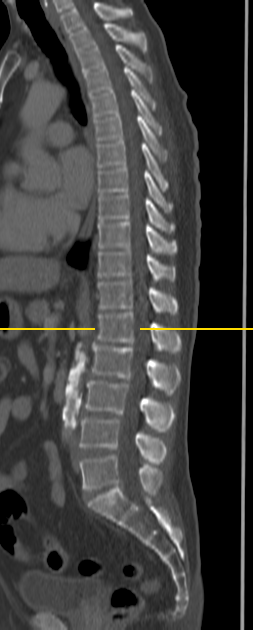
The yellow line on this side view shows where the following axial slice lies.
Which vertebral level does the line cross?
The line crosses the L1 vertebral body.
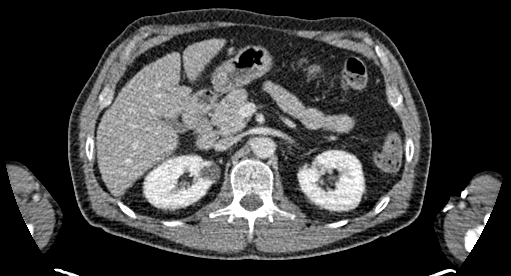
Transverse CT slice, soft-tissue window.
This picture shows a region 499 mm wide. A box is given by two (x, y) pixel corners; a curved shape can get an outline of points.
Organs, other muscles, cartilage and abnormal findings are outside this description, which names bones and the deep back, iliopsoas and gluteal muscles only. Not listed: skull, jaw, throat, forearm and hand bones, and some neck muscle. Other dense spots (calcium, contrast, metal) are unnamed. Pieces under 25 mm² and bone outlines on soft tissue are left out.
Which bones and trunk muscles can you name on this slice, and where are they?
Labeled structures:
L1: outline (244, 160) (260, 161) (268, 166) (271, 171) (271, 204) (293, 216) (274, 214) (271, 221) (268, 214) (257, 216) (251, 233) (245, 216) (234, 214) (231, 221) (228, 213) (211, 216) (212, 212) (227, 208) (234, 201) (232, 169)
Left rib 9: (392, 95)-(400, 107)
Left rib 10: (406, 140)-(413, 159)
Left rib 11: (375, 197)-(388, 211)
Left rib 12: (331, 220)-(347, 227)
Right rib 10: (86, 137)-(93, 157)
Right rib 11: (118, 203)-(134, 216)
Right rib 12: (161, 222)-(179, 225)
Left paraspinal muscles: (257, 218)-(325, 250)
Right paraspinal muscles: (177, 220)-(245, 248)
Left psoas muscle: (278, 191)-(282, 197)
Right psoas muscle: (221, 188)-(227, 197)